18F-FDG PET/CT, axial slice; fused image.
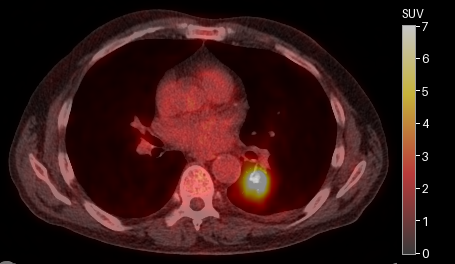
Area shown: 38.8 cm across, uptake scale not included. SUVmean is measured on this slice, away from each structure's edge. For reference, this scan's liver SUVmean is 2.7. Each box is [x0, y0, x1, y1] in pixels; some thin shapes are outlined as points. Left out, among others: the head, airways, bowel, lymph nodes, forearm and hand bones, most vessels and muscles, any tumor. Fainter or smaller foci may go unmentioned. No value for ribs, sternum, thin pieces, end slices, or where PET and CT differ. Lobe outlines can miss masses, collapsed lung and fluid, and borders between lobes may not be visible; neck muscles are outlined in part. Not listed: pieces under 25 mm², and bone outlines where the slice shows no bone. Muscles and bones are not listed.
Thoracic level.
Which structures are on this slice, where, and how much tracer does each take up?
| Structure | Location | Uptake |
|---|---|---|
| left lower lobe | [227, 153, 328, 214] | SUVmean 0.8, well below the liver |
| right lower lobe | [72, 150, 185, 217] | SUVmean 0.7, well below the liver |
| right middle lobe | [67, 75, 156, 163] | SUVmean 0.6, well below the liver |
| left upper lobe | [207, 42, 336, 161] | SUVmean 0.5, well below the liver |
| right upper lobe | [87, 41, 200, 81] | SUVmean 0.4, well below the liver |
| left atrium | [170, 118, 228, 151] | SUVmean 2.3, similar to the liver |
| right atrium | [153, 73, 172, 109] | SUVmean 1.6, below the liver |
| aorta | [170, 84, 205, 111] and [212, 155, 240, 184] | SUVmean 2.3, similar to the liver |
| junction of the right ventricular outflow tract and the main pulmonary artery | [195, 61, 232, 100] | SUVmean 1.8, below the liver |
There is a focus of increased uptake in the left lung field, in or next to the left lower lobe (peak above SUV 7, the top of the scale), at [240, 166, 269, 199].